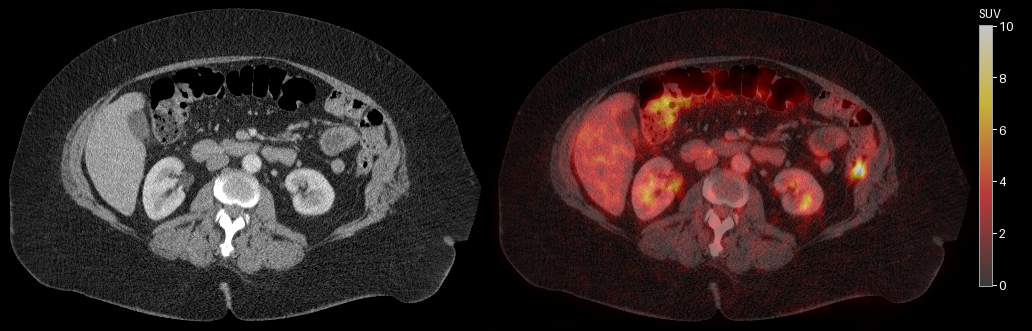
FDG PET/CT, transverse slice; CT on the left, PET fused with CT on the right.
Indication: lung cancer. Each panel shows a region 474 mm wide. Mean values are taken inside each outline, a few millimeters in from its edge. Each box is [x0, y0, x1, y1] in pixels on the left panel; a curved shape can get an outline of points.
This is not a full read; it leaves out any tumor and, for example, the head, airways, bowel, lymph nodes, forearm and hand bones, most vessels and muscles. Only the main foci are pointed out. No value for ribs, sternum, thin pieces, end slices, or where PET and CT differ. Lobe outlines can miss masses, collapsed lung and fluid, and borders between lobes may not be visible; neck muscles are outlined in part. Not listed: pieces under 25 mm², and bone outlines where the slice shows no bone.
The slice passes through the abdomen.
| Structure | Location | Uptake |
|---|---|---|
| gallbladder | [128, 110, 147, 137] | SUVmean 1.9 |
| left kidney | [285, 169, 333, 214] | SUVmean 3.4 |
| right kidney | [142, 156, 184, 219] | SUVmean 3.8 |
| liver | [85, 92, 146, 214] | SUVmean 3.3 |
| aorta | [242, 153, 261, 171] | SUVmean 2.8 |
| inferior vena cava | [207, 153, 227, 169] | SUVmean 2.8 |
| left deep back muscles | [236, 229, 300, 271] | SUVmean 0.9 |
| right deep back muscles | [154, 223, 220, 263] | SUVmean 1.0 |
| left psoas | [257, 190, 273, 220] | SUVmean 1.4 |
| right psoas | [191, 184, 212, 211] | SUVmean 0.9 |
| vertebrae (parts of two levels) | [214, 184, 255, 206] and [216, 210, 223, 219] and [219, 215, 244, 254] | - |
On PET there is increased uptake at [311, 193, 322, 209], in or next to the left kidney (peak SUV 7.1 in this picture). Increased uptake in or close to the right kidney lies at [152, 174, 164, 203] and [179, 179, 191, 192]; highest among them: peak SUV 6.3 in this picture.
Further areas of uptake in the abdomen or pelvis: [160, 96, 201, 127] and [361, 159, 377, 179]; brightest of these: peak above SUV 10, the top of the scale.